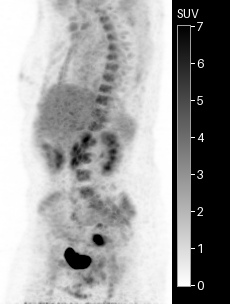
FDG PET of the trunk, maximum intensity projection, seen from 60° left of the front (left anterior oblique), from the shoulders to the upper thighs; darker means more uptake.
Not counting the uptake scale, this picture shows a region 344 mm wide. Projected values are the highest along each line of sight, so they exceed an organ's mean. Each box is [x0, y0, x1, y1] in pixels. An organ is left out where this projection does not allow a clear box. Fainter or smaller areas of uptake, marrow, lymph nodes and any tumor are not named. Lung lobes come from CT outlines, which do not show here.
From top to bottom:
- Spleen: [107, 99, 137, 155]; projected value about SUV 2.3
- Left kidney: [94, 123, 126, 178]; peak SUV 6.5 in this picture
- Right kidney: [57, 125, 99, 175]; peak above SUV 7, the top of the scale
- Urinary bladder: [60, 246, 94, 273]; peak above SUV 7, the top of the scale
Further increased uptake at [91, 233, 106, 246] and [82, 276, 94, 283] (highest among them: peak above SUV 7, the top of the scale) lies outside the named organs, though on this projection it may overlap them.